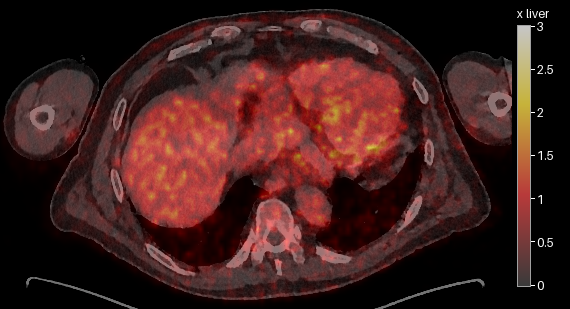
18F-FDG PET/CT, axial slice; fused image.
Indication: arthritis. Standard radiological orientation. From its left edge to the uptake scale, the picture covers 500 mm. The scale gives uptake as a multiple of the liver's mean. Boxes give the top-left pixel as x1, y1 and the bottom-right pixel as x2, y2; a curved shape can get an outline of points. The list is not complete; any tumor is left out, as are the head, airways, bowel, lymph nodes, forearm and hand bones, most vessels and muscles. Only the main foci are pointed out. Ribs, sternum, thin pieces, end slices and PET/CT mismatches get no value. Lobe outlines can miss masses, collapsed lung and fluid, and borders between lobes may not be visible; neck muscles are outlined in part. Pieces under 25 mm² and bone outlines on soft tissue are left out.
Lower chest and upper abdomen.
| Structure | Location | Uptake |
|---|---|---|
| liver | x1=121 y1=58 x2=274 y2=228 | mean uptake on this slice 1.0 times the whole liver's mean |
| lower lobe of the left lung | x1=318 y1=152 x2=424 y2=249 | about 0.2 x liver |
| lower lobe of the right lung | outline 242,178 251,179 264,192 252,202 238,233 235,249 223,260 201,266 184,263 164,251 138,218 140,216 161,229 188,230 200,226 215,215 232,187 | about 0.2 x liver |
| heart muscle | x1=321 y1=76 x2=400 y2=156 | about 1.1 x liver |
| right atrium | x1=257 y1=121 x2=271 y2=136 | - |
| left ventricle | x1=366 y1=85 x2=388 y2=112 | - |
| right ventricle | x1=283 y1=59 x2=373 y2=109 | about 0.9 x liver |
| aorta | x1=296 y1=186 x2=331 y2=225 | about 0.8 x liver |
| IVC | x1=227 y1=136 x2=261 y2=168 | about 0.8 x liver |
| left paraspinal muscles | x1=283 y1=256 x2=336 y2=278 | about 0.2 x liver |
| right paraspinal muscles | x1=223 y1=259 x2=273 y2=284 | about 0.2 x liver |
| left humerus | x1=488 y1=92 x2=511 y2=115 | about 0.2 x liver |
| right humerus | x1=29 y1=104 x2=54 y2=129 | about 0.2 x liver |
| sternum | x1=268 y1=26 x2=281 y2=30 | - |
| vertebrae (parts of two levels) | x1=251 y1=199 x2=303 y2=264 and x1=275 y1=259 x2=280 y2=275 | about 0.7 x liver |
| right ribs | x1=169 y1=48 x2=179 y2=58 and x1=114 y1=97 x2=125 y2=129 and x1=111 y1=168 x2=122 y2=201 and outline 252,232 254,233 254,241 248,245 246,257 234,268 226,266 230,259 247,244 and outline 146,244 168,256 181,270 193,273 181,273 167,267 152,257 | - |
| left ribs | x1=412 y1=77 x2=427 y2=103 and x1=425 y1=139 x2=433 y2=164 and x1=398 y1=196 x2=420 y2=230 and x1=296 y1=227 x2=301 y2=238 and x1=317 y1=247 x2=351 y2=263 | - |